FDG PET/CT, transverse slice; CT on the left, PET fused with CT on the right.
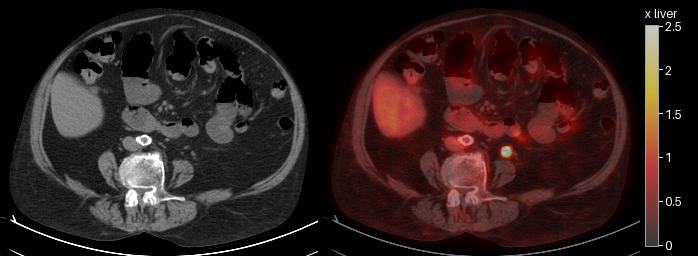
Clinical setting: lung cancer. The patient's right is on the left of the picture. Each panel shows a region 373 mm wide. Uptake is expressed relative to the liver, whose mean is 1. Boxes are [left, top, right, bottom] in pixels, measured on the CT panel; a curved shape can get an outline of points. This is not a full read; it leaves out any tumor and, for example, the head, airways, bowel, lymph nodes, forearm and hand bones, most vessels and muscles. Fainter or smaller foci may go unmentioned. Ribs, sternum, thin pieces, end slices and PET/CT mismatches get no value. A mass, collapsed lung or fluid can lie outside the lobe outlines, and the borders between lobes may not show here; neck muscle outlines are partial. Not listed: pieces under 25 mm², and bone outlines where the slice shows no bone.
The slice passes through the abdomen.
[{"structure": "liver", "location": "[51, 72, 102, 137]", "uptake": "here 0.9 times the whole liver's mean"}, {"structure": "left common iliac artery", "location": "[145, 137, 151, 144]"}, {"structure": "right common iliac artery", "location": "[137, 136, 145, 144]"}, {"structure": "IVC", "location": "[123, 136, 138, 151]"}, {"structure": "left paraspinal muscles", "location": "[150, 202, 194, 229]", "uptake": "about 0.3 x liver"}, {"structure": "right paraspinal muscles", "location": "[92, 203, 141, 231]", "uptake": "about 0.3 x liver"}, {"structure": "left psoas muscle", "location": "[173, 160, 191, 185]", "uptake": "about 0.3 x liver"}, {"structure": "right psoas muscle", "location": "[100, 153, 115, 183]", "uptake": "about 0.3 x liver"}, {"structure": "vertebrae (parts of two levels)", "location": "[123, 154, 183, 206] and [144, 196, 152, 203] and [131, 197, 137, 205]", "uptake": "about 0.6 x liver"}]
Further areas of uptake in the abdomen or pelvis: [179, 147, 188, 155]; peak above the display maximum of 2.5 x liver.